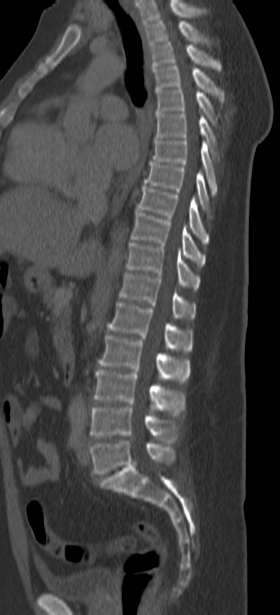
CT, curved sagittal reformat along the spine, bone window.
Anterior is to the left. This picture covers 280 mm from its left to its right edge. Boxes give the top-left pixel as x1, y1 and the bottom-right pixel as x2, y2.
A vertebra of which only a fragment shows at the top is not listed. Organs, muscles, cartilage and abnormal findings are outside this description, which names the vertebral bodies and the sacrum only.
Vertebral bodies, top to bottom:
T1: x1=140 y1=3 x2=158 y2=20
T2: x1=146 y1=23 x2=167 y2=42
T3: x1=152 y1=45 x2=174 y2=63
T4: x1=155 y1=66 x2=179 y2=86
T5: x1=157 y1=90 x2=183 y2=110
T6: x1=157 y1=114 x2=186 y2=137
T7: x1=155 y1=141 x2=186 y2=162
T8: x1=149 y1=165 x2=183 y2=188
T9: x1=140 y1=189 x2=177 y2=215
T10: x1=133 y1=213 x2=170 y2=242
T11: x1=129 y1=244 x2=164 y2=270
T12: x1=123 y1=275 x2=159 y2=301
L1: x1=112 y1=303 x2=151 y2=333
L2: x1=101 y1=336 x2=141 y2=365
L3: x1=96 y1=371 x2=135 y2=401
L4: x1=91 y1=408 x2=131 y2=434
L5: x1=92 y1=441 x2=131 y2=473
Sacrum and coccyx: x1=100 y1=462 x2=195 y2=596